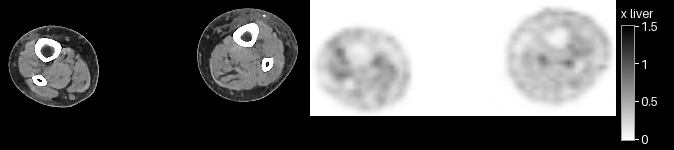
PET/CT with FDG, transverse slice; CT on the left, PET in inverted gray scale on the right.
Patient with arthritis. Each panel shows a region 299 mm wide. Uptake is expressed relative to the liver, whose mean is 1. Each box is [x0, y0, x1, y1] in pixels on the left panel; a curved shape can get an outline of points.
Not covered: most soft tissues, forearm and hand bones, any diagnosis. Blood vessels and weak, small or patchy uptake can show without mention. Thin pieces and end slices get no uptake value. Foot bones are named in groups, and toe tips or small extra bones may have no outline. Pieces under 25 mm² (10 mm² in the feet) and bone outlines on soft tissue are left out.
The slice passes through the lower legs.
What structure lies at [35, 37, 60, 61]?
Right tibia, mean uptake 0.1 times the liver's.
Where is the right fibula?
At [32, 74, 46, 85].
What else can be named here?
Left fibula: [262, 57, 274, 71]
Left tibia: [233, 22, 258, 47]; mean uptake 0.1 times the liver's